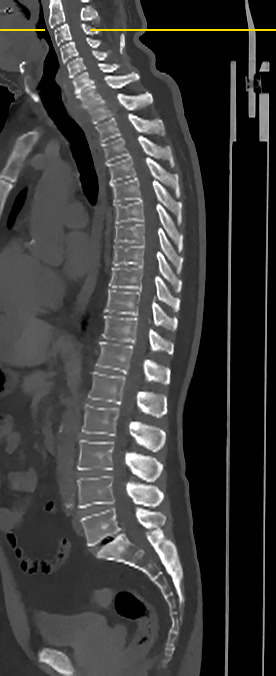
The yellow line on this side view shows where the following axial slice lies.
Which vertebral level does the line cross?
The line crosses the C3 vertebral body.
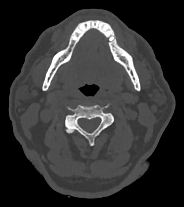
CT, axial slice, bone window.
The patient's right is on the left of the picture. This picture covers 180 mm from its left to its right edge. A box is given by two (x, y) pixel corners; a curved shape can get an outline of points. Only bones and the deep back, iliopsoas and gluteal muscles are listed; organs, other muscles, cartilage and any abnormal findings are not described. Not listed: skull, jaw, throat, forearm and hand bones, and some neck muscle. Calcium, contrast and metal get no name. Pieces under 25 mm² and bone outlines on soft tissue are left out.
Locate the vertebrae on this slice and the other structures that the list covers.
C3 vertebra: (64, 103)-(114, 150)